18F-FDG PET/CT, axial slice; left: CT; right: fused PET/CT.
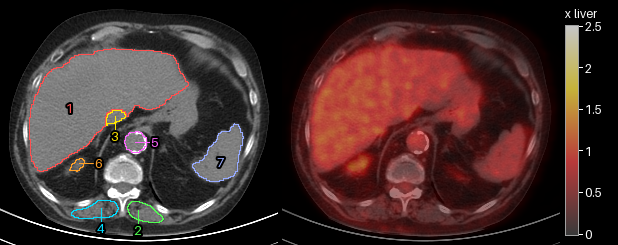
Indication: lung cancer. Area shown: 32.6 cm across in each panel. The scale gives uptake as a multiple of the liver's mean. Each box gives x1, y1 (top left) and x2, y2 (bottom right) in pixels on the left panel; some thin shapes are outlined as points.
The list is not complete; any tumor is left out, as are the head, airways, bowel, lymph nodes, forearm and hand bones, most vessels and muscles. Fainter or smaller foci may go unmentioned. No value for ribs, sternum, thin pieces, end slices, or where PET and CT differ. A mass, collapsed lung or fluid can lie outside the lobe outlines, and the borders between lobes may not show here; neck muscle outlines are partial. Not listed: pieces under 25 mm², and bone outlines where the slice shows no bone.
Abdomen.
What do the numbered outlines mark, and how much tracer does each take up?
1: liver, mean uptake on this slice 0.9 times the whole liver's mean
2: left deep back muscles, mean uptake 0.3 times the liver's
3: inferior vena cava
4: right deep back muscles, mean uptake 0.4 times the liver's
5: aorta, mean uptake 0.8 times the liver's
6: right kidney
7: spleen, mean uptake 0.7 times the liver's
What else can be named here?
Right adrenal gland: x1=93 y1=131 x2=102 y2=146
Stomach: x1=149 y1=83 x2=198 y2=135; mean uptake 0.8 times the liver's
Vertebrae (parts of two levels): x1=106 y1=155 x2=141 y2=183 and x1=132 y1=188 x2=138 y2=191 and outline 108,192 116,192 122,195 128,192 136,192 138,195 135,198 129,198 125,201 123,206 124,213 121,215 119,200 109,196
Right ribs: x1=33 y1=75 x2=40 y2=86 and x1=23 y1=123 x2=26 y2=143 and x1=40 y1=186 x2=56 y2=202 and x1=78 y1=200 x2=90 y2=205
Left ribs: x1=250 y1=91 x2=256 y2=103 and x1=245 y1=137 x2=253 y2=155 and x1=194 y1=200 x2=214 y2=212 and x1=157 y1=205 x2=168 y2=213